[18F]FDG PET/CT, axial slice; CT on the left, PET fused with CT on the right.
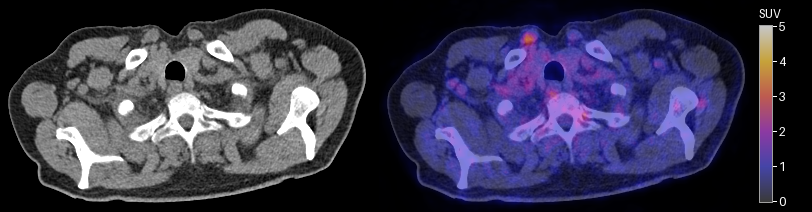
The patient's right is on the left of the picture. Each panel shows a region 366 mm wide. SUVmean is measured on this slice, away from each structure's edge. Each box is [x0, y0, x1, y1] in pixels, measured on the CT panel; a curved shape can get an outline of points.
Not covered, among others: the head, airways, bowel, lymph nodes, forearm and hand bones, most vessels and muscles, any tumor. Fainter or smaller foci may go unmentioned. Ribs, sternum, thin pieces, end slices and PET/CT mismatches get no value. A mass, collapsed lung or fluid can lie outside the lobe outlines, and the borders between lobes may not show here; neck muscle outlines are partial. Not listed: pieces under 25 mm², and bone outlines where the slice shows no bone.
Level of the thoracic inlet.
[{"structure": "left thyroid lobe", "location": "[173, 49, 198, 80]", "uptake": "SUVmean 1.4"}, {"structure": "right thyroid lobe", "location": "[152, 53, 172, 88]", "uptake": "SUVmean 1.4"}, {"structure": "left deep back muscles", "location": "[195, 133, 221, 158]", "uptake": "SUVmean 1.0"}, {"structure": "right deep back muscles", "location": "[158, 136, 184, 161]", "uptake": "SUVmean 1.0"}, {"structure": "left clavicle", "location": "[206, 41, 233, 62]", "uptake": "SUVmean 1.2"}, {"structure": "right clavicle", "location": "[125, 48, 147, 70]", "uptake": "SUVmean 0.9"}, {"structure": "left scapula", "location": "[277, 86, 318, 158]", "uptake": "SUVmean 1.1"}, {"structure": "right scapula", "location": "outline 68,126 75,127 96,153 119,156 123,161 93,163 88,171 87,186 81,188 81,165 75,147 56,135 59,128", "uptake": "SUVmean 1.2"}, {"structure": "vertebrae (parts of two levels)", "location": "[168, 93, 198, 113] and outline 195,109 205,120 214,120 221,127 199,130 192,137 191,145 180,133 153,141 153,134 167,124 172,114 180,114 175,119 183,132 189,133 195,124 190,111", "uptake": "SUVmean 1.6"}, {"structure": "right ribs", "location": "[119, 100, 132, 113] and [132, 114, 166, 139]"}, {"structure": "left ribs", "location": "[232, 85, 246, 95] and [202, 105, 249, 125]"}]
Focal uptake in the lower neck, right of the midline, at [146, 36, 152, 42]: peak SUV 3.3 in this picture.